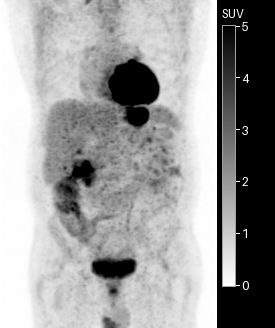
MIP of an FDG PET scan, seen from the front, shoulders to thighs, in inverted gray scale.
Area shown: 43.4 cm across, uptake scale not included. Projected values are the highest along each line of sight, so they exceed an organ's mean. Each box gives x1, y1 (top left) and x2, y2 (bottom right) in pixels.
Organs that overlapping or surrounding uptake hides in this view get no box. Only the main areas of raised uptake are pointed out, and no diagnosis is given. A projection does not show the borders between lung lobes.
The heart is at x1=78 y1=51 x2=159 y2=108, peak above the display maximum of SUV 5. Liver, x1=41 y1=98 x2=130 y2=187, around SUV 2.3 as projected. Spleen x1=135 y1=102 x2=179 y2=132: around SUV 2.1 as projected. Stomach with its contents x1=93 y1=99 x2=152 y2=142: peak above the display maximum of SUV 5. The left kidney is at x1=134 y1=126 x2=175 y2=195, SUV up to 4.0 here. The right kidney is at x1=53 y1=132 x2=91 y2=198, SUV up to 4.4 here. Bladder x1=90 y1=255 x2=136 y2=286: peak above the display maximum of SUV 5.
A focus of increased uptake lies in the chest, left of the midline, at x1=127 y1=55 x2=140 y2=76; peak above the display maximum of SUV 5.
Further areas of uptake project over the abdomen or pelvis at x1=66 y1=159 x2=95 y2=186, x1=58 y1=183 x2=75 y2=198, x1=109 y1=288 x2=116 y2=294 and x1=67 y1=206 x2=77 y2=213; highest among them: peak above the display maximum of SUV 5.